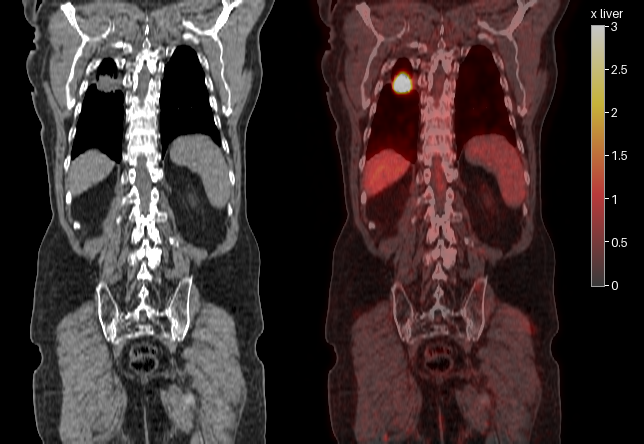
[18F]FDG PET/CT, coronal view; CT on the left, PET fused with CT on the right.
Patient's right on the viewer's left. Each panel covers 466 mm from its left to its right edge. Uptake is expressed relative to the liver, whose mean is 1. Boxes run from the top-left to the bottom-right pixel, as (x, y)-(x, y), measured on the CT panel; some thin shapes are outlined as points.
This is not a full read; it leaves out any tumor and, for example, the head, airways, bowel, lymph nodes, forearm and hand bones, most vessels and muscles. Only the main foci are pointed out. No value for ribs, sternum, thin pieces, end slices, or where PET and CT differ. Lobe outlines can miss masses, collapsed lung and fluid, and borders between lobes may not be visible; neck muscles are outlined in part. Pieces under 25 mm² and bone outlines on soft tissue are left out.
The plane lies in the back part of the trunk.
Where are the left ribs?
At (183, 34)-(197, 43) and (166, 47)-(172, 55) and (199, 56)-(208, 68) and (158, 63)-(163, 71) and (155, 75)-(160, 90) and (205, 78)-(212, 90) and (156, 94)-(159, 102) and (210, 97)-(216, 112) and (215, 116)-(220, 127) and (222, 141)-(228, 152) and (159, 169)-(162, 177) and (230, 172)-(234, 183) and (229, 206)-(231, 215).
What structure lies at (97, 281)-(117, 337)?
Right ilium, mean uptake 0.2 times the liver's.
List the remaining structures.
Spleen: (169, 134)-(228, 205); mean uptake 0.7 times the liver's
Liver: (68, 150)-(113, 196); mean uptake on this slice 1.1 times the whole liver's mean
Left deep back muscles: (157, 247)-(186, 277) and (150, 19)-(167, 49) and (153, 288)-(158, 293); mean uptake 0.3 times the liver's
Left gluteus maximus: (185, 306)-(242, 443) and (164, 388)-(193, 427); mean uptake 0.3 times the liver's
Right ribs: (114, 41)-(121, 46) and (86, 59)-(98, 74) and (116, 59)-(125, 68) and (123, 72)-(131, 87) and (80, 81)-(86, 93) and (126, 91)-(130, 102) and (74, 103)-(80, 118) and (127, 109)-(129, 118) and (69, 128)-(74, 140) and (126, 134)-(128, 137) and (65, 156)-(69, 171) and (123, 156)-(127, 162) and (122, 175)-(127, 183) and (66, 191)-(69, 202) and (74, 222)-(78, 227)
Left lower lobe: (161, 47)-(220, 155); mean uptake 0.3 times the liver's
Left scapula: outline (222, 0) (242, 0) (242, 2) (230, 9) (225, 24) (217, 31) (217, 37) (222, 47) (223, 77) (230, 94) (231, 112) (228, 115) (223, 112) (223, 106) (228, 102) (229, 94) (221, 77) (220, 47) (213, 37) (209, 37) (208, 33) (195, 33) (192, 27) (188, 27) (188, 25) (193, 25) (199, 31) (212, 28) (216, 24) (218, 16) (221, 15); mean uptake 0.4 times the liver's
Right gluteus maximus: (58, 303)-(124, 443); mean uptake 0.3 times the liver's
Vertebrae (parts of 15 levels): (145, 25)-(147, 33) and (143, 38)-(150, 49) and (123, 44)-(131, 52) and (136, 47)-(164, 65) and (126, 63)-(141, 74) and (147, 63)-(155, 71) and (133, 75)-(137, 90) and (147, 81)-(154, 96) and (130, 97)-(155, 115) and (130, 113)-(156, 130) and (128, 131)-(156, 149) and (128, 147)-(157, 168) and (129, 169)-(135, 183) and (149, 169)-(157, 180) and (122, 188)-(138, 205) and (151, 188)-(158, 202) and (128, 203)-(166, 240) and (117, 216)-(120, 221) and (131, 228)-(135, 243) and (155, 228)-(160, 243) and (169, 238)-(177, 243) and (133, 241)-(157, 268) and (154, 250)-(161, 265) and (128, 253)-(132, 265) and (137, 263)-(151, 280) and (139, 285)-(147, 299); mean uptake 0.6 times the liver's
Right lower lobe: (72, 59)-(123, 162); mean uptake 0.4 times the liver's
Left ilium: (169, 278)-(191, 340); mean uptake 0.3 times the liver's
Left gluteus medius: (191, 288)-(204, 312)
Sacrum: (111, 300)-(173, 343); mean uptake 0.2 times the liver's
Right scapula: outline (64, 3) (70, 3) (74, 9) (74, 18) (81, 33) (87, 34) (88, 38) (99, 38) (99, 40) (87, 40) (74, 63) (72, 80) (68, 84) (70, 99) (74, 100) (70, 108) (67, 105) (67, 81) (70, 77) (75, 53) (78, 52) (81, 46) (82, 38) (77, 28) (70, 24) (65, 15) (62, 8) and (101, 28)-(113, 37); mean uptake 0.4 times the liver's
Right deep back muscles: (100, 235)-(136, 309) and (124, 22)-(143, 52); mean uptake 0.3 times the liver's
Focal uptake in the right lung field, in or next to the right lower lobe, at (97, 72)-(117, 93): peak above 3 times the liver's mean, the top of the scale.